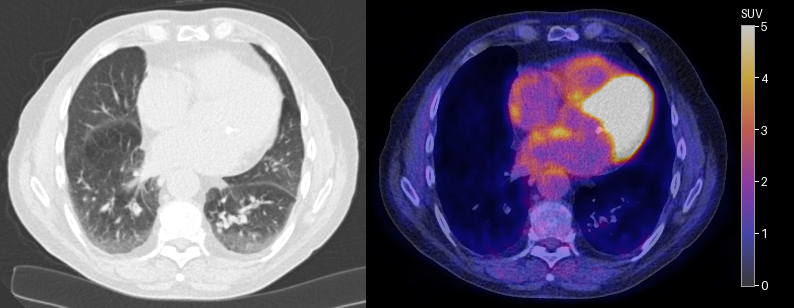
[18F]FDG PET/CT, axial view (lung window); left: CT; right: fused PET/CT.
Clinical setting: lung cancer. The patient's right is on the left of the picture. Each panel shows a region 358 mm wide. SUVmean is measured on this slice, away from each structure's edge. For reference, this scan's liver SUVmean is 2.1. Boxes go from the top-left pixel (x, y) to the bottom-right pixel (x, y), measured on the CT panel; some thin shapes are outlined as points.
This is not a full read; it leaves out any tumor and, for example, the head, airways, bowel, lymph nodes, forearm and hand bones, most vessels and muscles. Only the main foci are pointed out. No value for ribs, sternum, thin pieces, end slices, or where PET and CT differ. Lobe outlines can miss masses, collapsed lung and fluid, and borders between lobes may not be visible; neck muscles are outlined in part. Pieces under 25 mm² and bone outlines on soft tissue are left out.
Thoracic level.
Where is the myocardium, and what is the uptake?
Outline (254, 75) (266, 76) (276, 82) (282, 107) (273, 134) (253, 154) (241, 157) (240, 151) (257, 137) (266, 123) (270, 104) (267, 91) (260, 86) (254, 87) (231, 107) (212, 101) (241, 79); over SUV 5, where the scale ends.
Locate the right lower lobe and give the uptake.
At (64, 125) to (159, 254); SUVmean about 0.6, well below the liver.
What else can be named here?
Right ribs: (60, 88) to (69, 117) and (56, 134) to (62, 153) and (56, 165) to (64, 186) and (65, 205) to (85, 246) and (142, 234) to (162, 258)
Vertebrae (parts of two levels): (161, 202) to (202, 241) and (161, 250) to (199, 266) and (177, 273) to (183, 280); SUVmean about 1.4
Left scapula: (314, 180) to (331, 211)
Left ventricle: (206, 87) to (269, 150); over SUV 5, where the scale ends
Right atrium: (138, 75) to (188, 129); SUVmean about 2.2, similar to the liver
Right ventricle: (175, 51) to (256, 100); SUVmean about 2.6, above the liver
Left deep back muscles: (186, 259) to (234, 283); SUVmean about 1.3
Left upper lobe: outline (250, 44) (262, 47) (279, 64) (293, 88) (303, 144) (296, 195) (277, 184) (238, 183) (234, 178) (253, 167) (272, 146) (284, 113) (284, 92) (269, 65); SUVmean about 0.6, well below the liver
Left lower lobe: (204, 176) to (296, 255); SUVmean about 0.8, well below the liver
Sternum: (178, 27) to (207, 40)
Left ribs: (274, 55) to (283, 66) and (301, 107) to (307, 126) and (307, 139) to (315, 160) and (301, 171) to (310, 198) and (261, 224) to (293, 260) and (199, 235) to (208, 253)
Right middle lobe: (64, 47) to (146, 160); SUVmean about 0.4, well below the liver
Right scapula: (32, 178) to (48, 204)
Right deep back muscles: (129, 259) to (174, 281); SUVmean about 1.1
Aorta: (167, 170) to (199, 198) and (190, 104) to (202, 118); SUVmean about 2.0, similar to the liver
Left atrium: (154, 128) to (239, 172); SUVmean about 2.1, similar to the liver